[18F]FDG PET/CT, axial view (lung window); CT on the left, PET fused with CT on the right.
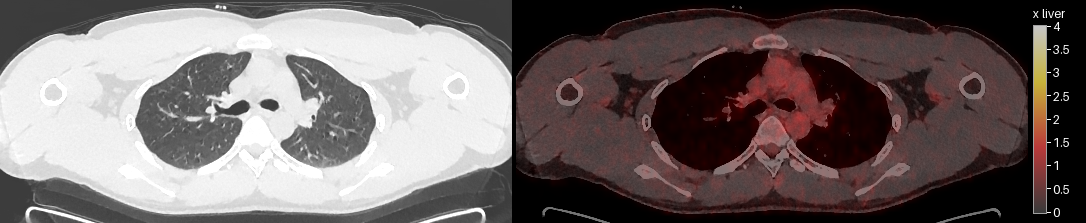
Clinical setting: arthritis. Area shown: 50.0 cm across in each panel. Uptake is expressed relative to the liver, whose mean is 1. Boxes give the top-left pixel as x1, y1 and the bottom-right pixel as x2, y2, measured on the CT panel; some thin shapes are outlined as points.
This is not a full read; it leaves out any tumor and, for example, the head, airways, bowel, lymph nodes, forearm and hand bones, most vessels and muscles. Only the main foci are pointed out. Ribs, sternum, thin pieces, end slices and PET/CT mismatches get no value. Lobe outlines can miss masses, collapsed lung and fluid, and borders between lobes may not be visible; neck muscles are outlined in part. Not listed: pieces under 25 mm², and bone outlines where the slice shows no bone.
The slice passes through the chest.
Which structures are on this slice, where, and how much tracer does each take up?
The left lower lobe is at x1=281 y1=127 x2=349 y2=168, mean uptake 0.3 times the liver's. The right lower lobe is at x1=152 y1=118 x2=241 y2=169, mean uptake 0.3 times the liver's. Left upper lobe, x1=287 y1=54 x2=375 y2=159, mean uptake 0.2 times the liver's. Right upper lobe x1=135 y1=50 x2=251 y2=151: mean uptake 0.2 times the liver's. Aorta x1=249 y1=58 x2=274 y2=85 and x1=270 y1=113 x2=294 y2=139: mean uptake 0.9 times the liver's. Pulmonary artery, x1=269 y1=71 x2=305 y2=118, mean uptake 0.9 times the liver's. The left deep back muscles are at x1=261 y1=165 x2=296 y2=192, mean uptake 0.2 times the liver's. The right deep back muscles are at x1=218 y1=164 x2=253 y2=192, mean uptake 0.3 times the liver's. Left humerus x1=444 y1=72 x2=469 y2=99: mean uptake 0.2 times the liver's. Right humerus, x1=40 y1=78 x2=66 y2=105, mean uptake 0.3 times the liver's. Left scapula at outline 381,164 389,164 392,169 381,177 367,178 357,188 341,195 342,190 360,183 371,170. The right scapula is at outline 123,166 134,167 152,183 163,189 171,190 174,195 166,194 140,178 127,178 121,174 120,169. Sternum: x1=236 y1=34 x2=271 y2=48. Vertebrae (parts of two levels) x1=239 y1=117 x2=272 y2=143 and x1=261 y1=144 x2=289 y2=172 and x1=239 y1=149 x2=251 y2=159 and x1=224 y1=161 x2=237 y2=171 and x1=252 y1=164 x2=263 y2=177: mean uptake 0.6 times the liver's. Right ribs at x1=177 y1=48 x2=210 y2=67 and x1=135 y1=81 x2=151 y2=98 and x1=126 y1=115 x2=134 y2=130 and outline 237,140 240,142 240,148 227,162 216,171 205,174 200,172 200,168 204,165 208,165 226,154 and x1=135 y1=142 x2=160 y2=167. The left ribs are at x1=300 y1=50 x2=333 y2=66 and x1=361 y1=82 x2=376 y2=100 and x1=377 y1=115 x2=384 y2=130 and outline 274,140 289,156 319,170 320,177 303,174 287,164 272,150 271,144 and x1=355 y1=142 x2=374 y2=166.